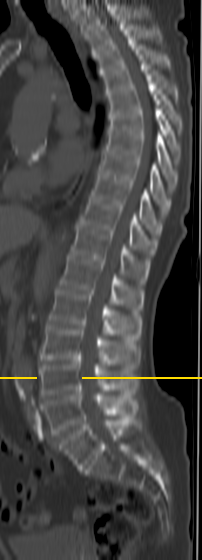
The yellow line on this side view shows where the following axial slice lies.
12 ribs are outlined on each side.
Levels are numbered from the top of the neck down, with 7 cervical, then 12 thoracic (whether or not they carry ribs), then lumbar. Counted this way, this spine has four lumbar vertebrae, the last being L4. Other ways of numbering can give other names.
The line runs through the body of L3.
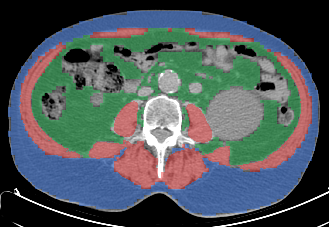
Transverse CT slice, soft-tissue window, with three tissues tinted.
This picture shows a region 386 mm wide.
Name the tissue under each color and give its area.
Red: skeletal muscle, 126 cm²
Blue: subcutaneous fat, 220 cm²
Green: visceral fat, 190 cm²